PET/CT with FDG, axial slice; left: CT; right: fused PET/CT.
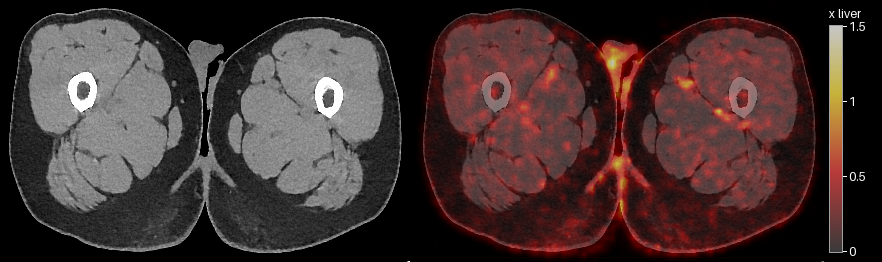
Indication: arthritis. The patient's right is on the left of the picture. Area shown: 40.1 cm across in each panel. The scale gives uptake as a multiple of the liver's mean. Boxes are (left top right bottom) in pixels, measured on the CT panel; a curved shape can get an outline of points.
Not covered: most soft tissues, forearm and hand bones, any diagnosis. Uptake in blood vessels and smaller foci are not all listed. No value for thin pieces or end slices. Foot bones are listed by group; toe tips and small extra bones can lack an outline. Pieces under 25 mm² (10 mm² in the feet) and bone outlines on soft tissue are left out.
Thighs.
Anatomy and uptake:
- Left gluteus maximus: (328 161 355 197); mean uptake 0.2 times the liver's
- Right gluteus maximus: (57 164 91 197)
- Left femur: (315 75 343 117); mean uptake 0.2 times the liver's
- Right femur: (68 70 97 111); mean uptake 0.2 times the liver's
Focal uptake between the thighs, at (193 48 209 70): peak above 1.5 times the liver's mean, the top of the scale.